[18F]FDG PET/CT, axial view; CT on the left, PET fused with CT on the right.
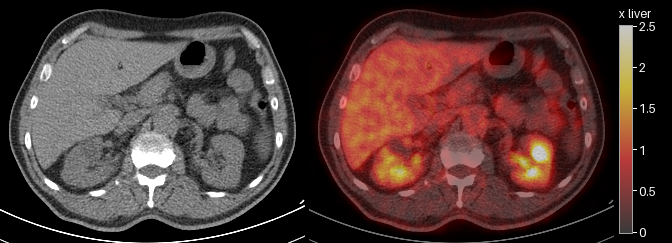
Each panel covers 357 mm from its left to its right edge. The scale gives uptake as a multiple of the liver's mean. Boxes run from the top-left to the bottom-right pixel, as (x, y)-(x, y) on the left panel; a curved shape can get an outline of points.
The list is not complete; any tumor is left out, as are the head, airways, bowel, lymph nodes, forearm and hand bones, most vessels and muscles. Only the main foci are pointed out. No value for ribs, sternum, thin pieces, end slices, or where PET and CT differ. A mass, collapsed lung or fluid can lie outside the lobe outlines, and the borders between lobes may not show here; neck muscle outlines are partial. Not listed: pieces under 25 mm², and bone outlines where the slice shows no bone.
The slice passes through the abdomen.
[{"structure": "left kidney", "location": "(197, 134)-(243, 187)", "uptake": "about 1.8 x liver"}, {"structure": "right kidney", "location": "(61, 138)-(114, 187)"}, {"structure": "liver", "location": "(31, 37)-(185, 168)", "uptake": "here 1.0 times the whole liver's mean"}, {"structure": "pancreas", "location": "(135, 71)-(171, 104)", "uptake": "about 0.6 x liver"}, {"structure": "spleen", "location": "(255, 133)-(270, 157)"}, {"structure": "stomach with its contents", "location": "(173, 41)-(215, 78)", "uptake": "about 0.3 x liver"}, {"structure": "aorta", "location": "(153, 111)-(176, 132)", "uptake": "about 0.7 x liver"}, {"structure": "IVC", "location": "(122, 110)-(144, 124)", "uptake": "about 0.8 x liver"}, {"structure": "left paraspinal muscles", "location": "(156, 184)-(223, 215)", "uptake": "about 0.3 x liver"}, {"structure": "right paraspinal muscles", "location": "(69, 188)-(146, 216)", "uptake": "about 0.3 x liver"}, {"structure": "left psoas muscle", "location": "(175, 153)-(182, 170)"}, {"structure": "right psoas muscle", "location": "(123, 156)-(131, 172)"}, {"structure": "vertebra", "location": "(132, 149)-(173, 167) and outline (139, 176) (150, 180) (158, 177) (163, 178) (163, 182) (157, 184) (152, 190) (151, 206) (148, 204) (150, 197) (149, 186) (147, 184) (141, 184)"}, {"structure": "right ribs", "location": "(41, 66)-(50, 79) and (31, 96)-(36, 107) and (25, 133)-(29, 147) and (44, 179)-(57, 189) and (89, 190)-(103, 195)"}, {"structure": "left ribs", "location": "(271, 98)-(277, 109) and (277, 133)-(281, 145) and (250, 176)-(261, 186) and (208, 192)-(224, 196)"}]
Increased uptake in or close to the left kidney lies at (211, 160)-(216, 165), (218, 168)-(228, 176) and (223, 145)-(237, 160); highest among them: peak above the display maximum of 2.5 x liver. On PET there is increased uptake at (87, 169)-(93, 173), in or next to the right kidney (up to 2.2 x liver).